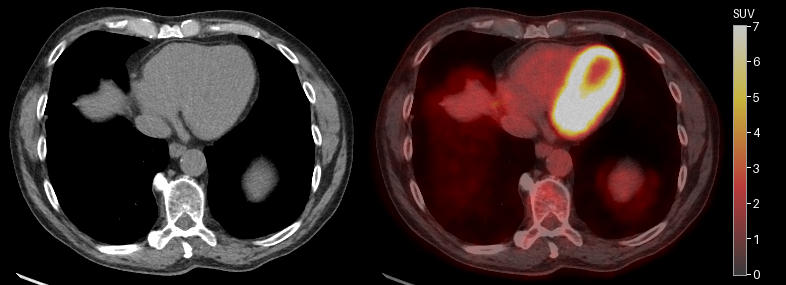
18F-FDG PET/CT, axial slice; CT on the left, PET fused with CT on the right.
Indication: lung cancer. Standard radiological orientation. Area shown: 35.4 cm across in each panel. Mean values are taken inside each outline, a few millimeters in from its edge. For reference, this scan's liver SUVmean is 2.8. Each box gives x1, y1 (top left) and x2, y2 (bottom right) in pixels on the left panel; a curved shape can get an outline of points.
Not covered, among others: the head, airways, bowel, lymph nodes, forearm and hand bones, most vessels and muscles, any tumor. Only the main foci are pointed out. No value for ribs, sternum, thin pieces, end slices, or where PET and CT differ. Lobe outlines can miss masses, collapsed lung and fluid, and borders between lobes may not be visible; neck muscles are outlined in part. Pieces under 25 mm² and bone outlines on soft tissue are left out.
Level of the lung bases and upper abdomen.
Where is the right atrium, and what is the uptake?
At x1=131 y1=80 x2=176 y2=128; SUVmean about 1.8, below the liver.
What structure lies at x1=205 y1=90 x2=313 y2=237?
Left lower lobe, SUVmean about 0.4, well below the liver.
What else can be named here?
Left upper lobe: x1=242 y1=37 x2=302 y2=103; SUVmean about 0.3, well below the liver
Spleen: x1=248 y1=170 x2=268 y2=194
Right ventricle: x1=143 y1=43 x2=223 y2=107; SUVmean about 1.8, below the liver
Right deep back muscles: x1=140 y1=241 x2=181 y2=263; SUVmean about 0.6
Vertebrae (parts of two levels): x1=155 y1=179 x2=215 y2=248 and x1=182 y1=242 x2=190 y2=257; SUVmean about 1.7
Right middle lobe: x1=45 y1=32 x2=147 y2=116; SUVmean about 0.4, well below the liver
Liver: x1=80 y1=84 x2=121 y2=114
Left ventricle: x1=191 y1=52 x2=249 y2=127; SUVmean about 6.3, well above the liver
Sternum: x1=157 y1=25 x2=183 y2=37
Right ribs: x1=48 y1=43 x2=62 y2=65 and x1=37 y1=95 x2=46 y2=119 and x1=38 y1=138 x2=45 y2=160 and x1=45 y1=182 x2=58 y2=210 and x1=148 y1=231 x2=158 y2=245 and x1=98 y1=244 x2=140 y2=253
Right lower lobe: x1=46 y1=104 x2=167 y2=243; SUVmean about 0.8, well below the liver
Inferior vena cava: x1=135 y1=115 x2=170 y2=137
Aorta: x1=180 y1=149 x2=205 y2=176; SUVmean about 1.6, below the liver
Left ribs: x1=280 y1=46 x2=297 y2=63 and x1=303 y1=84 x2=314 y2=103 and x1=312 y1=126 x2=320 y2=145 and x1=311 y1=167 x2=319 y2=191 and outline 297,223 297,227 291,234 276,243 271,245 253,243 266,240
Myocardium: outline 231,45 246,49 252,56 256,66 255,87 245,109 227,131 215,137 202,137 185,121 181,104 205,63; SUVmean about 4.7, above the liver
Left deep back muscles: x1=192 y1=240 x2=244 y2=260; SUVmean about 0.6